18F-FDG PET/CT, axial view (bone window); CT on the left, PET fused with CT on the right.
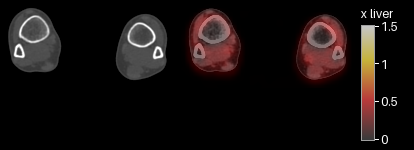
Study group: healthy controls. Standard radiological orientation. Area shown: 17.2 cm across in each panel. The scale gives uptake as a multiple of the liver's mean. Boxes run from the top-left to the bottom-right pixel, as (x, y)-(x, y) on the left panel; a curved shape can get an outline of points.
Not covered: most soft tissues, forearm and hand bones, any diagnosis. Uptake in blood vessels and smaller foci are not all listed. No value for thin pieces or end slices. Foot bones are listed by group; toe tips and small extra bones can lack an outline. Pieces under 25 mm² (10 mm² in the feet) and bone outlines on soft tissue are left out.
Lower legs.
The left fibula is at (152, 46)-(163, 59). The right fibula is at (13, 43)-(25, 58). Left tibia, (127, 22)-(156, 48), mean uptake 0.1 times the liver's. The right tibia is at (18, 15)-(49, 43), mean uptake 0.1 times the liver's.